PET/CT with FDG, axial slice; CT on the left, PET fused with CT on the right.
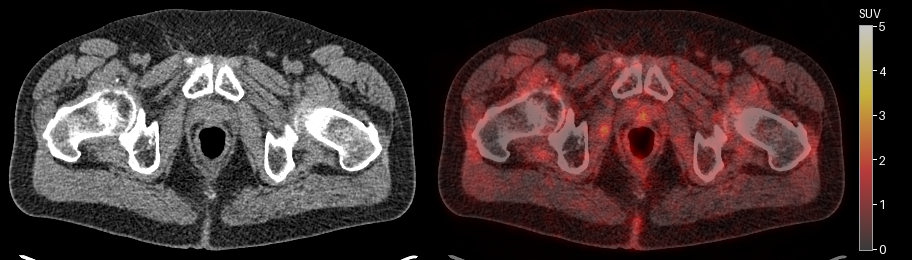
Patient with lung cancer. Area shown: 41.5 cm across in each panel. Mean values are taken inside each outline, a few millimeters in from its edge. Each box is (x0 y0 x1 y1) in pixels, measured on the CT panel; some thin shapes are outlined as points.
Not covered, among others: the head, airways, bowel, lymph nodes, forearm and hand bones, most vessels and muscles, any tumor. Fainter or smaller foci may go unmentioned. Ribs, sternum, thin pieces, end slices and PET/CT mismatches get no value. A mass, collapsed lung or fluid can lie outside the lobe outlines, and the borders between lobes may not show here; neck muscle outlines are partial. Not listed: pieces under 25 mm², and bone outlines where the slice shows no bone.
Pelvic level.
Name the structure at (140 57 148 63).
Right femoral vein.
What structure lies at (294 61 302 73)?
Left femoral artery.
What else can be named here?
Left femur: (292 105 381 170); SUVmean 0.5
Right gluteus maximus: (37 160 191 222); SUVmean 0.7
Left pubic bone: (215 63 243 102); SUVmean 0.8
Left ischium: (264 131 296 182); SUVmean 0.8
Right iliopsoas: (90 60 128 83); SUVmean 1.1
Right ischium: (120 121 159 173); SUVmean 0.5
Right femur: (43 88 137 161); SUVmean 0.5
Right femoral artery: (130 54 139 63)
Right pubic bone: (183 58 213 99); SUVmean 0.7
Left iliopsoas: (306 74 340 102); SUVmean 1.1
Left gluteus maximus: (226 168 388 225); SUVmean 0.6